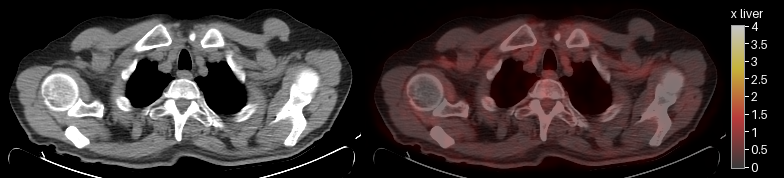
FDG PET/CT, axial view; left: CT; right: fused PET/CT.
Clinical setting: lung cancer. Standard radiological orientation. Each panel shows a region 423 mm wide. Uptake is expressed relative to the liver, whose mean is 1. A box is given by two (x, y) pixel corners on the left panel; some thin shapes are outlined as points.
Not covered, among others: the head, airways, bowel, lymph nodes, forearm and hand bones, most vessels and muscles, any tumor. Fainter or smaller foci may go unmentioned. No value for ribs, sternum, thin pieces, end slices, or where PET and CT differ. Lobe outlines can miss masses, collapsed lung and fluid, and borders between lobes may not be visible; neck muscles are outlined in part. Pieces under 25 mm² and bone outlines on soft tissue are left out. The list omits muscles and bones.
Level of the thoracic inlet.
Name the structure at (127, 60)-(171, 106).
Right upper lobe, mean uptake 0.2 times the liver's.
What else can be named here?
Left upper lobe: (197, 63)-(244, 113); mean uptake 0.2 times the liver's